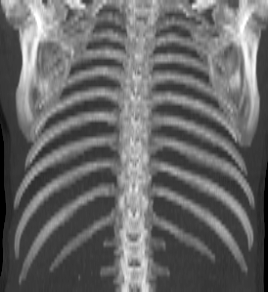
Thick-slab coronal CT projection of the posterior ribs.
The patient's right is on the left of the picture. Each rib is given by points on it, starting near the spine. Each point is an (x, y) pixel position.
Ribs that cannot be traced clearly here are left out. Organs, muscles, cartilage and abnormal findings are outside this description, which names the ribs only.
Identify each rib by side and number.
Right 2nd rib: (113, 5) (71, 21)
Right 3rd rib: (112, 19)
Right 4th rib: (110, 36) (91, 38)
Right 5th rib: (109, 51) (88, 55)
Right 6th rib: (108, 71) (86, 74) (67, 83)
Right 7th rib: (106, 93) (85, 95) (64, 104)
Right 8th rib: (105, 115) (84, 118) (63, 127)
Right 9th rib: (105, 139) (84, 144) (63, 154)
Right 10th rib: (104, 164) (83, 170) (62, 182)
Right 11th rib: (104, 189) (83, 199) (62, 215)
Right 12th rib: (103, 222) (83, 236) (62, 254)
Left 3rd rib: (170, 22) (190, 26)
Left 4th rib: (169, 38) (189, 43)
Left 5th rib: (167, 58) (187, 61) (207, 71)
Left 6th rib: (165, 75) (186, 80) (206, 89)
Left 7th rib: (164, 97) (185, 101) (205, 110)
Left 8th rib: (163, 118) (184, 124) (205, 134)
Left 9th rib: (163, 140) (184, 148) (204, 158)
Left 10th rib: (163, 166) (183, 176) (204, 185)
Left 11th rib: (162, 191) (183, 202) (203, 215)
Left 12th rib: (162, 222) (183, 236) (203, 249)